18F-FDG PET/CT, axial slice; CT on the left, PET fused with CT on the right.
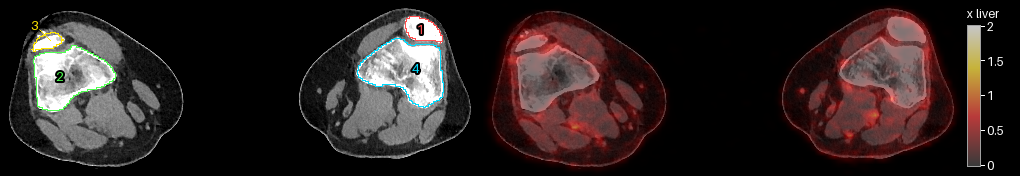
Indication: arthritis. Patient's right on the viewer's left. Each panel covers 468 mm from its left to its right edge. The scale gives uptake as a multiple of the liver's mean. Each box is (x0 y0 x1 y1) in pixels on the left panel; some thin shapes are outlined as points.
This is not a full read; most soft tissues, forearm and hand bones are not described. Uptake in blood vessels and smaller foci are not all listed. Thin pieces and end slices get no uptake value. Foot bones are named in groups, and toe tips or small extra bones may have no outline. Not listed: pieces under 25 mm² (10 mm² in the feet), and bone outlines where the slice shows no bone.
Level of the knees.
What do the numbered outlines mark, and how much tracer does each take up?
1: left patella, mean uptake 0.2 times the liver's
2: right femur, mean uptake 0.1 times the liver's
3: right patella, mean uptake 0.3 times the liver's
4: left femur, mean uptake 0.1 times the liver's